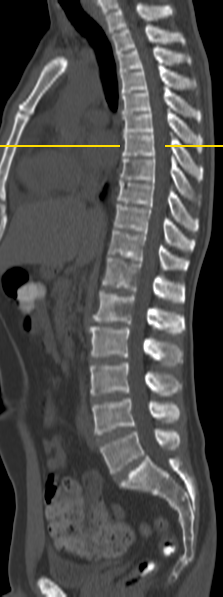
The yellow line on this side view shows where the following axial slice lies.
Level: T7.
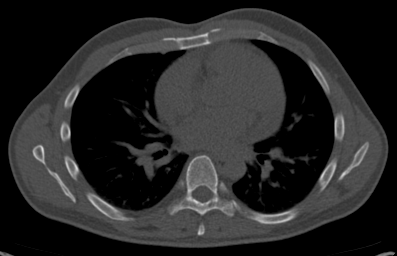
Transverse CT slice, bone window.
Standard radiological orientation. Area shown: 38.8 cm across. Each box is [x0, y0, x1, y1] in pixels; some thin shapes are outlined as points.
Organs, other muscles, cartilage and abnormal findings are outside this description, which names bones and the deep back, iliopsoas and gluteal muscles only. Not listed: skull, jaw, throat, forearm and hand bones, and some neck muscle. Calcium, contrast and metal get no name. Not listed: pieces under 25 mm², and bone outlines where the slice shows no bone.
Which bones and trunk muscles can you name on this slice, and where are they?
| Structure | Location |
|---|---|
| part of T6 | [198, 223, 203, 234] |
| T7 vertebra | [168, 155, 234, 216] |
| left 3rd rib | [258, 32, 277, 44] |
| left 4th rib | [309, 61, 328, 94] |
| left 5th rib | [334, 115, 344, 140] |
| left 6th rib | [318, 160, 336, 191] |
| left 7th rib | outline 222,183 229,195 247,211 268,215 288,211 296,213 287,221 270,224 252,219 240,212 222,193 |
| right 3rd rib | [106, 48, 131, 65] |
| right 4th rib | [64, 86, 77, 108] |
| right 5th rib | [61, 123, 70, 140] |
| right 6th rib | [66, 157, 79, 181] |
| right 7th rib | outline 89,194 96,195 126,217 133,219 124,221 107,216 92,204 87,196 and [179, 182, 183, 190] |
| sternum | [175, 32, 212, 48] |
| left scapula | [339, 143, 368, 179] |
| right scapula | outline 37,145 43,147 46,165 59,176 74,197 74,201 64,193 46,167 34,157 32,151 |
| left deep back muscles | [208, 212, 247, 233] |
| right deep back muscles | [157, 211, 196, 233] |